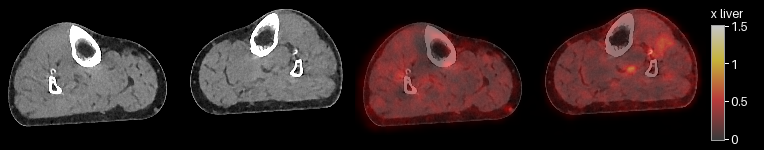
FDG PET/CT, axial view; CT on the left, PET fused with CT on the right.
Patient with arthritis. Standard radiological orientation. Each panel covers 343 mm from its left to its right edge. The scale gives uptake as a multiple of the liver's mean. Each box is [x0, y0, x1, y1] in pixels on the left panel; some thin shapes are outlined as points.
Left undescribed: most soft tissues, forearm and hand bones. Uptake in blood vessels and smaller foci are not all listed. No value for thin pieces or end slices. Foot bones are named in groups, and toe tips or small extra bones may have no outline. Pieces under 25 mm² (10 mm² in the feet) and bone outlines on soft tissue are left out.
The slice passes through the lower legs.
Anatomy and uptake:
- Left fibula: [290, 59, 303, 76]
- Right fibula: [48, 76, 61, 93]
- Left tibia: [250, 13, 279, 56]; mean uptake 0.1 times the liver's
- Right tibia: [69, 25, 100, 67]; mean uptake 0.2 times the liver's